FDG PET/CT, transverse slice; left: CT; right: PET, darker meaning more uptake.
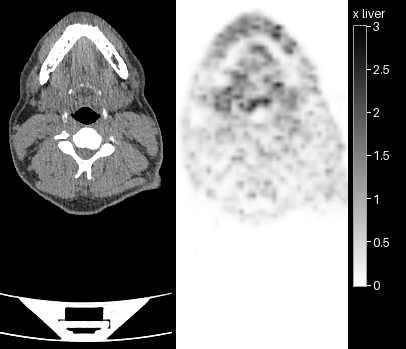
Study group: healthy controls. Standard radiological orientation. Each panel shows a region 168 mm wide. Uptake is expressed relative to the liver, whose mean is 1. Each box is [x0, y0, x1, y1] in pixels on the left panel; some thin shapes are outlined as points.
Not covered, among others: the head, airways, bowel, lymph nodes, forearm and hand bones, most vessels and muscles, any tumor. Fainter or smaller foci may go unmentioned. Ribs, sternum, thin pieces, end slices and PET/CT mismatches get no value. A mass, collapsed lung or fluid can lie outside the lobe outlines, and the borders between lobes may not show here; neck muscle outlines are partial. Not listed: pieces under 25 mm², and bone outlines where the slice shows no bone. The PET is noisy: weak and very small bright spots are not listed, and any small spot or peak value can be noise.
Level of the middle cervical spine.
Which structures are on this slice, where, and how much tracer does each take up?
The cervical vertebrae (parts of two levels) are at [76, 127, 99, 148] and [56, 132, 67, 137] and [59, 141, 71, 146] and [102, 144, 113, 150] and outline 59,146 71,147 76,156 85,161 90,160 100,151 113,151 91,161 90,177 85,170 76,176 80,170 79,163 75,157 63,151, mean uptake 0.3 times the liver's.
A focus of increased uptake lies at the level of the middle of the neck, over 4 cm in front of the spine, at [96, 82, 106, 90]; peak uptake 2.6 times the liver's mean. There is a focus of increased uptake at the level of the middle of the neck, near the midline, in front of the spine (peak uptake 2.6 times the liver's mean), at [63, 97, 95, 111]. A focus of increased uptake lies at the level of the middle of the neck, over 4 cm in front of the spine, at [92, 25, 105, 39]; peak uptake 2.4 times the liver's mean. A focus of increased uptake lies at the level of the middle of the neck, right of the midline, in front of the spine, at [39, 86, 66, 111]; peak uptake 2.1 times the liver's mean.